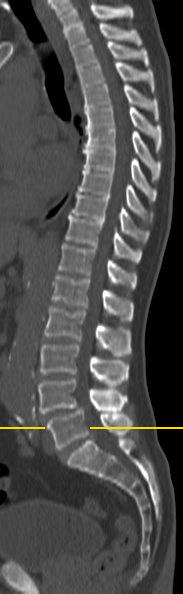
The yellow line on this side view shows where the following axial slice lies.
The slice is at L5.
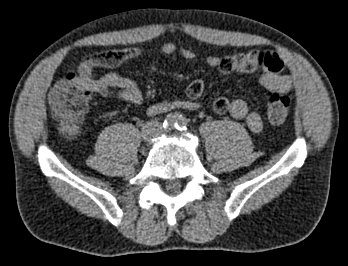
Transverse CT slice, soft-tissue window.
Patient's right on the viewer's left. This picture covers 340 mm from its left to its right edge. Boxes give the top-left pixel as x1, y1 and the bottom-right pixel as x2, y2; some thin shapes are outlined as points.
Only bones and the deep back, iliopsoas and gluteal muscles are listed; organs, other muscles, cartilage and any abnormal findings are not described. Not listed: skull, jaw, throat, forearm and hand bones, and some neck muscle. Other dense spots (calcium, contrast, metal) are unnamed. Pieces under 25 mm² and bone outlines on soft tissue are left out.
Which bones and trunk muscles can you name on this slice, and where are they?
[{"structure": "L5 vertebra", "location": "x1=131 y1=136 x2=216 y2=184 and outline 191,182 195,183 201,198 190,199 180,206 173,214 175,222 172,224 168,222 168,208 162,202 142,206 153,185 172,199 184,193"}, {"structure": "left ilium", "location": "outline 297,137 303,137 306,142 303,164 294,165 289,172 260,185 242,203 236,216 228,218 225,205 234,188 269,170"}, {"structure": "right ilium", "location": "outline 40,145 47,146 74,176 112,194 122,213 119,224 113,224 89,195 58,176 43,173 37,158"}, {"structure": "left deep back muscles", "location": "x1=182 y1=200 x2=224 y2=239"}, {"structure": "right deep back muscles", "location": "x1=125 y1=200 x2=167 y2=241"}, {"structure": "left gluteus medius", "location": "x1=243 y1=176 x2=295 y2=212"}, {"structure": "right gluteus medius", "location": "x1=46 y1=177 x2=101 y2=219"}, {"structure": "left psoas", "location": "x1=202 y1=120 x2=250 y2=169"}, {"structure": "left iliacus", "location": "x1=240 y1=170 x2=258 y2=179"}, {"structure": "right psoas", "location": "x1=91 y1=125 x2=139 y2=175"}, {"structure": "right iliacus", "location": "x1=66 y1=163 x2=102 y2=184"}]